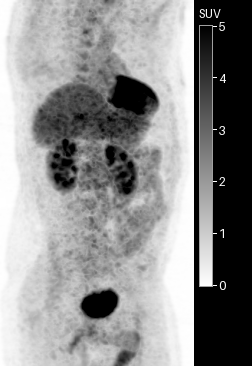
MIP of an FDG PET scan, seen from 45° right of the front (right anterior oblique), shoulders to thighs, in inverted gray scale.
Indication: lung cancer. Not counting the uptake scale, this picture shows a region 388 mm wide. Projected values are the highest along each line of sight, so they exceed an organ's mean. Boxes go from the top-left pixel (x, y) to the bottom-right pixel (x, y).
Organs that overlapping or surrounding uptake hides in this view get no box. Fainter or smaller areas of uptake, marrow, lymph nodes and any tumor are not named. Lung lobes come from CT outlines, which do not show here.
The heart is at (86, 67) to (161, 119), peak above SUV 5, the top of the scale. Liver, (31, 82) to (158, 158), projected value about SUV 3.5. Right kidney, (44, 133) to (83, 198), peak above SUV 5, the top of the scale. The left kidney is at (100, 139) to (142, 201), peak above SUV 5, the top of the scale. The urinary bladder is at (79, 290) to (119, 320), peak above SUV 5, the top of the scale.